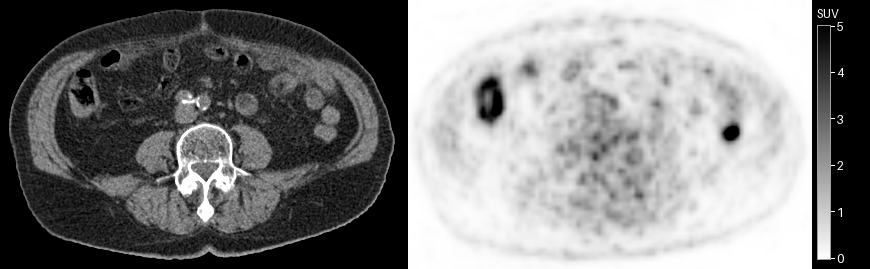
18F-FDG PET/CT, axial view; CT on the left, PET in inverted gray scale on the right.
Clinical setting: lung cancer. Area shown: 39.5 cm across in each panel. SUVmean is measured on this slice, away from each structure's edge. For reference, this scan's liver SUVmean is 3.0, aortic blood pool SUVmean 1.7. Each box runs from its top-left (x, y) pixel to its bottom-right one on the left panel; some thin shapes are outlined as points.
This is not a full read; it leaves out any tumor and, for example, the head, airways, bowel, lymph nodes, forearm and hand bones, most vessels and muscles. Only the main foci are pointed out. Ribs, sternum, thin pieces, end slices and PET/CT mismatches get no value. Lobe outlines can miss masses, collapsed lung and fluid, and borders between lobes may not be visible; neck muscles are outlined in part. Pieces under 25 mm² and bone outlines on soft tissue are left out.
Abdomen.
| Structure | Location | Uptake |
|---|---|---|
| left common iliac artery | (195, 94) to (210, 108) | - |
| right common iliac artery | (175, 89) to (193, 104) | - |
| inferior vena cava | (175, 105) to (196, 122) | SUVmean 1.9, below the liver |
| left deep back muscles | (215, 182) to (278, 231) | SUVmean 1.3 |
| right deep back muscles | (129, 188) to (194, 231) | SUVmean 1.2 |
| left psoas | (239, 126) to (268, 167) | SUVmean 1.3 |
| right psoas | (140, 131) to (170, 170) | SUVmean 1.7 |
| vertebrae (parts of two levels) | outline (203, 123) (207, 123) (208, 125) (218, 126) (219, 128) (221, 128) (228, 135) (228, 137) (230, 138) (230, 142) (231, 143) (231, 162) (233, 163) (235, 168) (241, 169) (242, 171) (247, 172) (247, 174) (243, 174) (242, 176) (237, 176) (234, 178) (233, 180) (233, 187) (228, 187) (221, 177) (212, 177) (210, 182) (208, 183) (207, 194) (205, 195) (205, 197) (207, 198) (207, 201) (205, 201) (205, 191) (203, 190) (202, 182) (199, 181) (198, 179) (191, 179) (190, 181) (186, 181) (184, 185) (184, 190) (185, 191) (184, 193) (181, 190) (179, 190) (179, 188) (175, 184) (175, 178) (173, 176) (163, 177) (161, 181) (157, 181) (157, 178) (167, 177) (168, 175) (173, 174) (179, 168) (179, 158) (177, 157) (177, 143) (179, 142) (180, 137) (188, 129) (193, 128) (194, 126) (202, 125) and (215, 178) to (225, 190) and (185, 182) to (196, 193) and (197, 202) to (213, 219) | SUVmean 2.3 |
There is also increased uptake at (73, 79) to (93, 117) and (316, 126) to (330, 139) (brightest of these: peak above SUV 5, the top of the scale), outside the named organs.